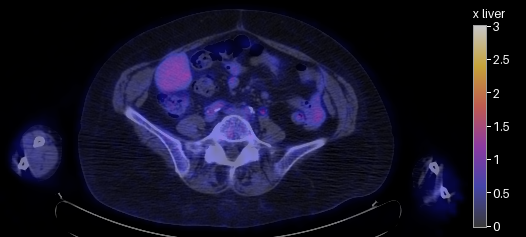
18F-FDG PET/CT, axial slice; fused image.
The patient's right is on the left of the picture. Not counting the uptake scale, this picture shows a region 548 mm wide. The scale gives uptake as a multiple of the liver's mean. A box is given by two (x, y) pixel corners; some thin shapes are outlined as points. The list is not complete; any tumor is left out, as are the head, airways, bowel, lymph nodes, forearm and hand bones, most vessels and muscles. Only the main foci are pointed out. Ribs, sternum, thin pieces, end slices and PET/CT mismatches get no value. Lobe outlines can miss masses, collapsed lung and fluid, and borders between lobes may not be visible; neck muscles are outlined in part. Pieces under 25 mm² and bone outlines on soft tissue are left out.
Lower abdomen, at the iliac crests.
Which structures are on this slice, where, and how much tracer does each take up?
The liver is at (154, 52)-(192, 90), mean uptake on this slice 0.9 times the whole liver's mean. Left iliac artery at (245, 107)-(254, 113). The right iliac artery is at (209, 102)-(222, 111). The left iliac vein is at (227, 108)-(246, 117). Right common iliac vein: (205, 112)-(216, 121). Left deep back muscles, (238, 164)-(275, 194), mean uptake 0.3 times the liver's. Right deep back muscles, (189, 161)-(226, 192), mean uptake 0.3 times the liver's. The right gluteus medius is at outline (131, 124) (142, 127) (162, 143) (170, 158) (169, 164) (135, 134), mean uptake 0.3 times the liver's. Left psoas (259, 116)-(283, 142): mean uptake 0.2 times the liver's. Right psoas, (177, 116)-(203, 136), mean uptake 0.4 times the liver's. The left ilium is at outline (320, 139) (325, 140) (321, 146) (302, 155) (283, 174) (276, 170) (276, 164) (289, 149), mean uptake 0.5 times the liver's. Right ilium, outline (127, 107) (180, 143) (189, 164) (185, 175) (181, 177) (176, 171) (173, 159) (161, 140) (125, 114), mean uptake 0.6 times the liver's. Sacrum: (185, 142)-(200, 152). The vertebra is at outline (231, 115) (246, 121) (254, 135) (273, 150) (249, 146) (247, 140) (210, 138) (201, 144) (199, 142) (218, 123) and outline (247, 148) (254, 159) (236, 166) (231, 177) (231, 167) (228, 164) (209, 161) (210, 157) (220, 150) (228, 161) (235, 162), mean uptake 0.6 times the liver's.